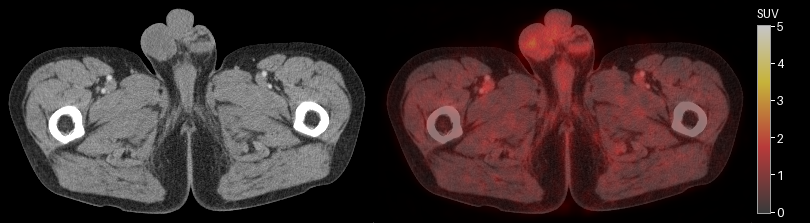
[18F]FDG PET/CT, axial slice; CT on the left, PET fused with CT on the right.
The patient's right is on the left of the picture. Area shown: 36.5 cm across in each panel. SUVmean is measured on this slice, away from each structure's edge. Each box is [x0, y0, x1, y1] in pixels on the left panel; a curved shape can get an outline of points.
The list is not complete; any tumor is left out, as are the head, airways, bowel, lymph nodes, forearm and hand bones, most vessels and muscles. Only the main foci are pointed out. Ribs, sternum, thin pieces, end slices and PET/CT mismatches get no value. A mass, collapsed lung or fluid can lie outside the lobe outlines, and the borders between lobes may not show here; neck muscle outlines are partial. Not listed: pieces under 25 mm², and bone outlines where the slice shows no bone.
Level of the upper thighs, below the pelvic bones.
The left gluteus maximus is at [223, 146, 327, 197], SUVmean about 0.7. Right gluteus maximus [52, 153, 158, 199]: SUVmean about 0.7. Left femur, [294, 101, 328, 135], SUVmean about 0.5. The right femur is at [49, 105, 83, 142], SUVmean about 0.6.